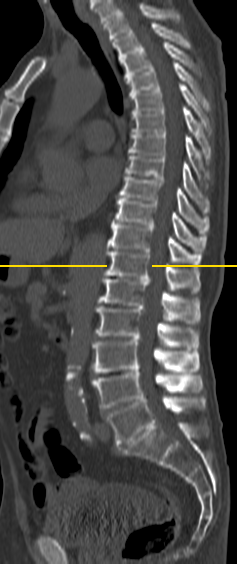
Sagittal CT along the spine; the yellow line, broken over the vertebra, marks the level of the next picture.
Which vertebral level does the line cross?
The line runs through the body of T12.
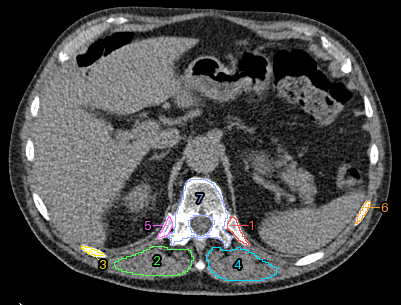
Transverse CT slice, soft-tissue window.
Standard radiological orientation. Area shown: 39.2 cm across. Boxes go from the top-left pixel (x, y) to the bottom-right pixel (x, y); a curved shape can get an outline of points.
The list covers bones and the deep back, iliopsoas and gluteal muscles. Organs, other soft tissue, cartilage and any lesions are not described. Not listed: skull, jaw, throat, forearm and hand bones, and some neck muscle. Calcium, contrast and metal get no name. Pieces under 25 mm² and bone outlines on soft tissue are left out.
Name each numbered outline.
1: left rib 12
2: right paraspinal muscles
3: right rib 11
4: left paraspinal muscles
5: right rib 12
6: left rib 10
7: T12
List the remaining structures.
Left rib 8: (365, 96) to (371, 115)
Left rib 9: (371, 144) to (376, 161)
Left rib 11: (297, 253) to (322, 265)
Right rib 8: (32, 96) to (37, 114)
Right rib 9: (26, 141) to (33, 158)
Right rib 10: (34, 193) to (47, 218)